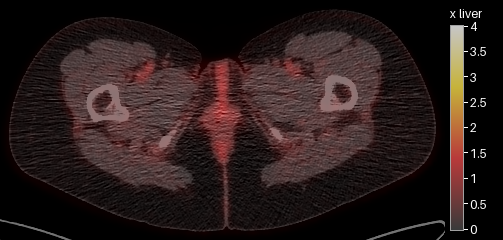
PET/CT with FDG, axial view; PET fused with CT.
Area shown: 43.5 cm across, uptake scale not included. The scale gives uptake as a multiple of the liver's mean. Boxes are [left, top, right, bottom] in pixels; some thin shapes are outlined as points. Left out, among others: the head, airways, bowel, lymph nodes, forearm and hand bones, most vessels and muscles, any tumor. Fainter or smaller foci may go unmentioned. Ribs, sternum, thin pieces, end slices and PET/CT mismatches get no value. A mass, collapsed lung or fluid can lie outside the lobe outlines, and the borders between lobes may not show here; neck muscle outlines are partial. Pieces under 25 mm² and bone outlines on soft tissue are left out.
The slice passes through the pelvis.
Outlined structures:
- Left gluteus maximus: [264, 122, 370, 184]; mean uptake 0.3 times the liver's
- Right gluteus maximus: [78, 131, 188, 187]; mean uptake 0.2 times the liver's
- Left ischium: [269, 127, 282, 139]
- Right ischium: [160, 130, 176, 147]
- Left femur: [319, 74, 357, 111]; mean uptake 0.3 times the liver's
- Right femur: [86, 83, 129, 121]; mean uptake 0.3 times the liver's